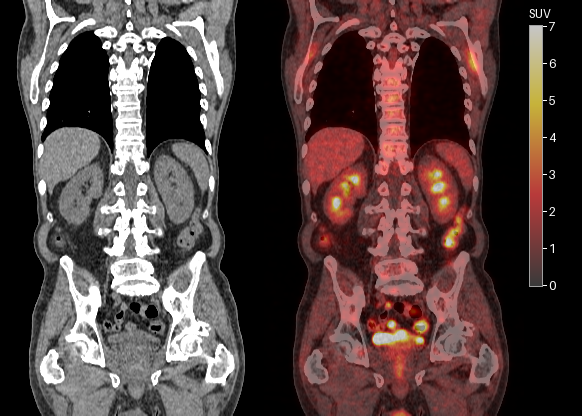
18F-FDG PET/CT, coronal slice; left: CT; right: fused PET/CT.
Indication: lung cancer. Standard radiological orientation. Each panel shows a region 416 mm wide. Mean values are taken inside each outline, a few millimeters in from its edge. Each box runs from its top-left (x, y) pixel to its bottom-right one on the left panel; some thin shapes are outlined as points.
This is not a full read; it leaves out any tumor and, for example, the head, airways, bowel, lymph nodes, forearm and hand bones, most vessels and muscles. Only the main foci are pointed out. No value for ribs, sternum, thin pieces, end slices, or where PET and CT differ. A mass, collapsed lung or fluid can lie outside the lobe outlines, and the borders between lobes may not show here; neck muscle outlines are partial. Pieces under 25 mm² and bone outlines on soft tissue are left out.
The plane lies in the back part of the trunk.
Structures:
- Urinary bladder: (108, 335) to (124, 342) and (151, 337) to (158, 342); peak above SUV 7, the top of the scale
- Left kidney: (154, 156) to (193, 222); SUVmean 2.7
- Right kidney: (59, 165) to (102, 224); SUVmean 3.0
- Liver: (40, 127) to (99, 192); SUVmean 2.0
- Left lower lobe: (147, 49) to (205, 155); SUVmean 0.4
- Right lower lobe: (42, 49) to (111, 149); SUVmean 0.4
- Left upper lobe: (155, 37) to (183, 55)
- Right upper lobe: (68, 32) to (102, 51); SUVmean 0.4
- Spleen: (172, 142) to (208, 190); SUVmean 1.9
- Left deep back muscles: (132, 4) to (149, 33); SUVmean 1.1
- Right deep back muscles: (106, 6) to (125, 33); SUVmean 1.1
- Left gluteus maximus: (209, 395) to (221, 413); SUVmean 0.7
- Right gluteus maximus: (52, 394) to (65, 411); SUVmean 0.7
- Left gluteus medius: (198, 264) to (228, 340); SUVmean 0.9
- Right gluteus medius: (42, 268) to (68, 351); SUVmean 1.0
- Left gluteus minimus: outline (195, 294) (199, 298) (201, 312) (213, 324) (215, 335) (213, 340) (211, 340) (205, 324) (201, 323) (192, 310) (192, 300); SUVmean 1.1
- Right gluteus minimus: outline (71, 305) (75, 309) (75, 321) (72, 324) (72, 329) (67, 335) (63, 346) (54, 349) (59, 340) (59, 335) (70, 318); SUVmean 0.9
- Left iliacus: (173, 264) to (189, 288)
- Right iliacus: (73, 268) to (89, 289)
- Left ilium and acetabulum: (165, 251) to (207, 361); SUVmean 1.0
- Left inferior pubic (ischiopubic) ramus and ischium: (151, 369) to (160, 385)
- Right ilium and acetabulum: outline (64, 255) (70, 259) (72, 264) (72, 280) (75, 288) (83, 296) (87, 296) (90, 293) (88, 291) (90, 287) (95, 290) (97, 308) (93, 321) (102, 349) (103, 366) (85, 361) (81, 357) (81, 347) (68, 338) (76, 323) (76, 304) (71, 295) (67, 274) (59, 261); SUVmean 1.0
- Right inferior pubic (ischiopubic) ramus and ischium: (109, 373) to (119, 387)
- Sacrum: (117, 283) to (157, 295) and (163, 287) to (169, 304); SUVmean 1.3
- Left clavicle: (186, 0) to (191, 1)
- Left femur: (179, 334) to (233, 383); SUVmean 0.5
- Right femur: (40, 350) to (63, 383) and (71, 341) to (86, 357); SUVmean 0.5
- Left scapula: outline (197, 15) (200, 15) (202, 19) (205, 40) (210, 43) (213, 39) (216, 47) (217, 68) (222, 81) (220, 95) (218, 95) (214, 73) (208, 61) (200, 32) (192, 25) (177, 25) (178, 22) (192, 21); SUVmean 1.4
- Right scapula: outline (45, 0) (50, 0) (50, 6) (55, 15) (57, 15) (58, 17) (69, 17) (70, 19) (71, 17) (73, 20) (57, 21) (53, 24) (47, 37) (42, 65) (37, 75) (36, 102) (32, 102) (30, 96) (32, 71) (40, 61) (43, 49) (45, 48) (45, 43) (50, 27); SUVmean 1.1
- Vertebrae (parts of 17 levels): (125, 0) to (129, 5) and (127, 9) to (130, 16) and (126, 22) to (131, 31) and (107, 26) to (116, 36) and (142, 28) to (150, 38) and (118, 34) to (140, 42) and (113, 43) to (125, 51) and (132, 43) to (143, 51) and (115, 58) to (138, 74) and (114, 75) to (138, 89) and (116, 92) to (138, 106) and (116, 107) to (140, 123) and (116, 124) to (143, 141) and (116, 141) to (142, 158) and (134, 159) to (143, 173) and (115, 161) to (125, 173) and (114, 182) to (124, 194) and (137, 182) to (146, 194) and outline (118, 199) (122, 199) (122, 207) (125, 210) (129, 210) (131, 214) (132, 210) (139, 209) (139, 199) (142, 199) (147, 206) (154, 206) (155, 211) (154, 213) (142, 211) (139, 214) (138, 229) (135, 228) (134, 217) (131, 214) (125, 228) (121, 228) (123, 215) (119, 211) (103, 213) (101, 209) (102, 206) (113, 206) and outline (142, 215) (144, 215) (146, 228) (149, 230) (160, 229) (160, 233) (154, 233) (153, 231) (144, 229) (140, 234) (141, 241) (137, 244) (132, 229) (138, 230) (140, 228) and (114, 217) to (129, 244) and (99, 229) to (108, 233) and (104, 236) to (124, 254) and (135, 236) to (158, 256) and (111, 259) to (155, 286); SUVmean 2.0
- Right ribs: (73, 19) to (93, 33) and (94, 28) to (106, 36) and (103, 41) to (110, 48) and (57, 43) to (66, 53) and (109, 54) to (116, 63) and (50, 62) to (56, 72) and (109, 69) to (116, 80) and (45, 81) to (51, 91) and (43, 99) to (48, 110) and (41, 118) to (45, 128) and (38, 144) to (42, 156) and (111, 165) to (113, 171) and (39, 180) to (44, 192) and (47, 212) to (51, 220)
- Left ribs: (167, 26) to (178, 35) and (151, 28) to (164, 36) and (147, 43) to (154, 53) and (187, 47) to (195, 59) and (140, 56) to (151, 66) and (137, 66) to (142, 80) and (195, 67) to (201, 78) and (198, 84) to (205, 95) and (140, 86) to (142, 89) and (200, 99) to (206, 110) and (200, 114) to (205, 126) and (205, 139) to (210, 153) and (146, 163) to (147, 170) and (209, 176) to (213, 190) and (202, 210) to (207, 216)
On PET there is increased uptake at (108, 330) to (145, 344) and (150, 335) to (159, 344), in or next to the urinary bladder (brightest of these: peak above SUV 7, the top of the scale). On PET there is increased uptake at (165, 171) to (177, 179), (167, 182) to (181, 192) and (175, 197) to (184, 207), in or next to the left kidney (brightest of these: peak above SUV 7, the top of the scale). Increased uptake in or close to the right kidney lies at (68, 197) to (76, 211), (77, 182) to (84, 194) and (83, 174) to (94, 185); highest among them: peak above SUV 7, the top of the scale.
A focus of increased uptake lies in the chest, left of the midline, next to the left scapula, at (202, 51) to (211, 72); peak SUV 4.6 in this picture. There is a focus of increased uptake in the chest, right of the midline, next to the right scapula (peak SUV 3.4 in this picture), at (44, 51) to (48, 59).
Further areas of uptake in the abdomen or pelvis: (181, 227) to (194, 246), (150, 320) to (162, 333), (123, 320) to (130, 327) and (193, 217) to (195, 222); highest among them: peak above SUV 7, the top of the scale.